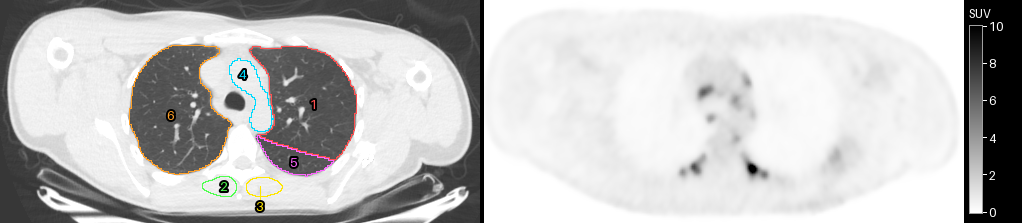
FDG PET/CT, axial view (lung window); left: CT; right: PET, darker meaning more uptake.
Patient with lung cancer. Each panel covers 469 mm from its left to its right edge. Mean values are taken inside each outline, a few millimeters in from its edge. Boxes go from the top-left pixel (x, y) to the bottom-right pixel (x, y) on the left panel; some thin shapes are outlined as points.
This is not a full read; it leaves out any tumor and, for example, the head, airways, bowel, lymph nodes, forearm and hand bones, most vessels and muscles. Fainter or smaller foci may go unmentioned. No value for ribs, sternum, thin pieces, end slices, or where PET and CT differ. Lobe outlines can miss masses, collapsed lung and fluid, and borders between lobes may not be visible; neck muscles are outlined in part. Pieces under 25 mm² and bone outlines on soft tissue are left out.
Chest.
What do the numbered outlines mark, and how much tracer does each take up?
1: left upper lobe, SUVmean about 0.2
2: right deep back muscles, SUVmean about 0.7
3: left deep back muscles, SUVmean about 0.8
4: aorta, SUVmean about 1.4
5: left lower lobe, SUVmean about 0.3
6: right upper lobe, SUVmean about 0.3
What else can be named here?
Left humerus: (406, 61) to (431, 89); SUVmean about 0.4
Right humerus: (47, 37) to (73, 67); SUVmean about 0.5
Left scapula: outline (363, 140) (373, 144) (371, 161) (367, 165) (359, 164) (349, 175) (337, 197) (330, 202) (329, 198) (338, 190) (359, 159) (356, 148); SUVmean about 1.3
Right scapula: outline (97, 117) (106, 120) (111, 126) (128, 169) (147, 189) (148, 194) (144, 194) (137, 187) (114, 143) (98, 129) (95, 123)
Sternum: (212, 29) to (268, 44)
Vertebra: outline (242, 126) (256, 146) (254, 159) (241, 154) (230, 165) (241, 171) (256, 167) (264, 171) (242, 182) (225, 172) (208, 177) (212, 169) (228, 162) (228, 141); SUVmean about 1.5
Right ribs: (170, 39) to (187, 44) and (128, 70) to (137, 88) and (122, 115) to (128, 133) and (131, 146) to (142, 164) and (217, 150) to (225, 161) and (154, 174) to (181, 183)
Left ribs: (294, 38) to (307, 45) and (340, 62) to (353, 78) and (357, 90) to (363, 107) and (354, 122) to (362, 140) and (331, 156) to (347, 174)
Focal uptake in the chest, left of the midline, next to the left lower lobe and the left deep back muscles, at (259, 156) to (284, 179): peak over SUV 10, where the scale ends. There is a focus of increased uptake in the chest, right of the midline, next to the right upper lobe and the spine (peak SUV 7.1 in this picture), at (205, 155) to (220, 173). A focus of increased uptake lies in the chest, right of the midline, next to the right upper lobe, at (213, 84) to (230, 99); peak SUV 6.3 in this picture. A focus of increased uptake lies in the chest, right of the midline, next to the right upper lobe, at (196, 169) to (202, 175); peak SUV 4.4 in this picture. At the edge of a vertebra, degenerative change or muscle can take up FDG; infection, inflammation or a tumor can look the same.